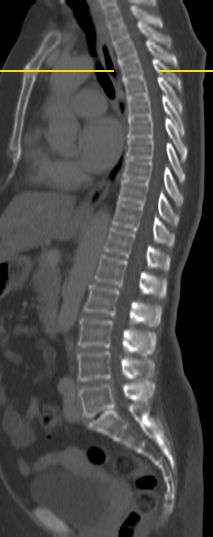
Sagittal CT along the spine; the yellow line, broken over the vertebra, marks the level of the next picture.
The line crosses the T4 vertebral body.
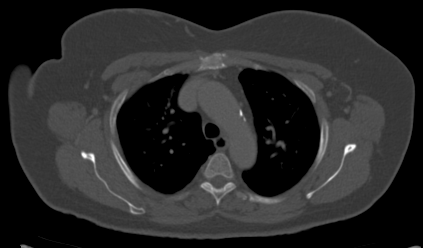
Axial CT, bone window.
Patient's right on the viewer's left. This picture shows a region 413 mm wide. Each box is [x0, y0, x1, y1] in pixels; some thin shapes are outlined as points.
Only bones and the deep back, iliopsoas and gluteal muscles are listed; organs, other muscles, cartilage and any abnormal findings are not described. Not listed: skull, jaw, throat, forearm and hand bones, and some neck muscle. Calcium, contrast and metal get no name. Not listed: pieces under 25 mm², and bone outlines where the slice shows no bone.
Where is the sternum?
At [198, 54, 226, 70].
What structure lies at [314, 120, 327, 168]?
Left rib 4.
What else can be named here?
Right rib 3: [109, 92, 125, 132]
Right scapula: outline 82,150 94,154 97,172 108,187 135,206 142,208 142,212 131,212 123,200 109,191 96,175 92,162 82,157
Right rib 4: [111, 143, 141, 188]
Left rib 5: [250, 195, 278, 202]
Right rib 2: [149, 70, 172, 80]
Right paraspinal muscles: [185, 192, 213, 212]
Left paraspinal muscles: [223, 193, 250, 212]
Left rib 3: [294, 81, 315, 102]
Left scapula: [306, 143, 355, 197]
T4: [204, 154, 233, 177] and [200, 183, 236, 203]